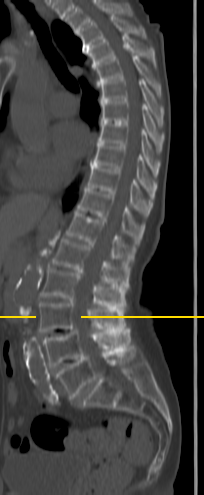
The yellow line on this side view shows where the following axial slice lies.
Level: L3.
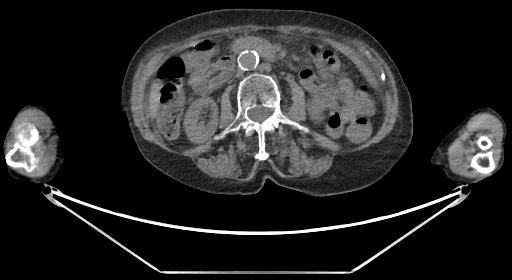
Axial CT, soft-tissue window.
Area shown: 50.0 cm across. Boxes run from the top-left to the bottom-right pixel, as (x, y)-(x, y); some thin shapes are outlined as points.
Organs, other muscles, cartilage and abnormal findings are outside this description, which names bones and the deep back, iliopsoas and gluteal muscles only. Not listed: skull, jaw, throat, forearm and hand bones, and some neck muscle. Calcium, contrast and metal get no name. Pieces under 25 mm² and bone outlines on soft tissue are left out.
Structures:
Part of L2: (246, 127)-(252, 134)
L3 vertebra: outline (253, 74) (273, 80) (279, 94) (280, 112) (307, 129) (280, 122) (277, 126) (268, 126) (263, 139) (267, 155) (264, 159) (256, 157) (260, 148) (259, 137) (251, 126) (231, 130) (216, 138) (236, 118) (240, 82)
Left deep back muscles: (269, 133)-(327, 176)
Right deep back muscles: (200, 137)-(254, 179)
Left psoas: (289, 84)-(304, 119)
Right psoas: (220, 92)-(232, 123)